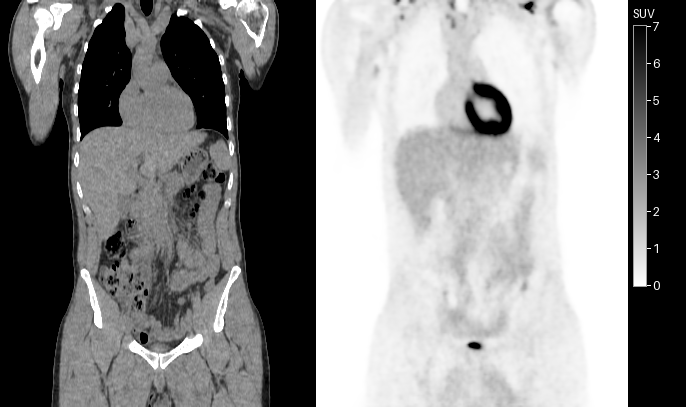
PET/CT with FDG, coronal reformat; left: CT; right: PET, darker meaning more uptake.
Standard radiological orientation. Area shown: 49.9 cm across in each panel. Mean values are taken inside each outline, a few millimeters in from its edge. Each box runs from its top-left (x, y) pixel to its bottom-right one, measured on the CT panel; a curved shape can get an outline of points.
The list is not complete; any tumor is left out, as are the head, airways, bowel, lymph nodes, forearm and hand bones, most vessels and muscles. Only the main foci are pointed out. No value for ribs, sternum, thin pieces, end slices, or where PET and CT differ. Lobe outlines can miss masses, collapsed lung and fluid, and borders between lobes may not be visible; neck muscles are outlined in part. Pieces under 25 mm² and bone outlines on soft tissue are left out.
The plane lies in the front part of the trunk.
Anatomy and uptake:
- Urinary bladder: (149, 344) to (168, 352); peak above SUV 7, the top of the scale
- Gallbladder: (118, 196) to (128, 218); SUVmean 0.7
- Liver: (79, 126) to (203, 238); SUVmean 2.0
- Left lower lobe: (197, 112) to (227, 138)
- Right lower lobe: outline (91, 121) (109, 121) (110, 123) (120, 124) (97, 125) (90, 131) (85, 132) (80, 138) (80, 128)
- Right middle lobe: (77, 84) to (125, 127); SUVmean 0.3
- Left upper lobe: (160, 16) to (225, 122); SUVmean 0.2
- Right upper lobe: (79, 4) to (130, 90); SUVmean 0.3
- Pancreas: (134, 181) to (160, 218) and (165, 172) to (182, 192); SUVmean 1.3
- Spleen: (209, 140) to (228, 169); SUVmean 1.4
- Stomach: (180, 147) to (207, 183); SUVmean 1.6
- Myocardium: outline (161, 86) (181, 89) (189, 96) (194, 107) (195, 120) (192, 127) (187, 131) (166, 129) (154, 117) (151, 98) (156, 100) (162, 117) (171, 125) (183, 128) (191, 120) (190, 105) (185, 98) (177, 92) (160, 94) (159, 88); above SUV 7, the top of the scale
- Right atrium: (118, 79) to (145, 124); SUVmean 1.4
- Left ventricle: (153, 89) to (190, 127); SUVmean 4.8
- Right ventricle: (138, 96) to (166, 131); SUVmean 2.9
- Aorta: (132, 37) to (156, 90); SUVmean 1.4
- Left iliac artery: (186, 309) to (191, 317)
- Right external iliac artery: (124, 312) to (128, 318)
- Left external iliac or femoral vein: (185, 316) to (191, 331)
- Right external iliac or femoral vein: (124, 319) to (131, 332)
- Portal and splenic vein: (129, 163) to (137, 174)
- Main pulmonary artery: (152, 61) to (169, 85); SUVmean 1.3
- Left gluteus medius: (231, 284) to (254, 336); SUVmean 0.6
- Right gluteus medius: (66, 296) to (79, 329)
- Left gluteus minimus: (225, 288) to (239, 341); SUVmean 0.6
- Right gluteus minimus: (81, 284) to (90, 324); SUVmean 0.6
- Left iliopsoas: (192, 275) to (227, 373); SUVmean 0.6
- Right iliopsoas: (93, 286) to (122, 371); SUVmean 0.6
- Left pubic bone: outline (196, 335) (201, 335) (200, 345) (188, 352) (179, 353) (165, 367) (162, 369) (160, 367) (159, 354) (168, 353) (183, 340) (193, 339); SUVmean 1.0
- Left ilium: outline (233, 267) (239, 268) (239, 271) (228, 289) (226, 306) (223, 312) (223, 325) (220, 331) (214, 331) (214, 321) (219, 303) (227, 287); SUVmean 0.8
- Right ilium: outline (83, 268) (89, 275) (100, 312) (100, 327) (94, 324) (94, 311) (90, 302) (88, 286) (80, 274); SUVmean 0.7
- Right pubic bone: (129, 340) to (157, 367); SUVmean 1.1
- Left humerus: (236, 0) to (267, 46); SUVmean 0.3
- Right humerus: (30, 7) to (52, 83); SUVmean 0.4
- Left scapula: (219, 0) to (237, 8); SUVmean 0.9
- Right scapula: (49, 2) to (70, 29) and (28, 0) to (40, 3); SUVmean 0.6
- Right ribs: (105, 7) to (111, 13) and (94, 19) to (100, 27) and (84, 44) to (87, 52) and (77, 65) to (80, 74) and (74, 84) to (78, 92) and (74, 105) to (77, 117) and (77, 128) to (79, 141) and (74, 153) to (77, 166) and (77, 184) to (81, 197)
- Left ribs: (177, 11) to (185, 17) and (194, 21) to (201, 27) and (210, 39) to (213, 48) and (219, 56) to (223, 64) and (222, 75) to (226, 83) and (225, 96) to (227, 104) and (226, 119) to (230, 131) and (229, 142) to (233, 155) and (228, 174) to (231, 188)
Focal uptake in the chest, left of the midline, next to the left scapula, at (203, 0) to (219, 13): peak above SUV 7, the top of the scale. A focus of increased uptake lies in the lower neck or upper chest, right of the midline, at (79, 0) to (83, 3); peak SUV 5.3 in this picture. A focus of increased uptake lies in the chest, near the midline, at (133, 0) to (137, 8); peak SUV 4.3 in this picture. A focus of increased uptake lies in the chest, right of the midline, at (135, 19) to (139, 27); peak SUV 3.6 in this picture.